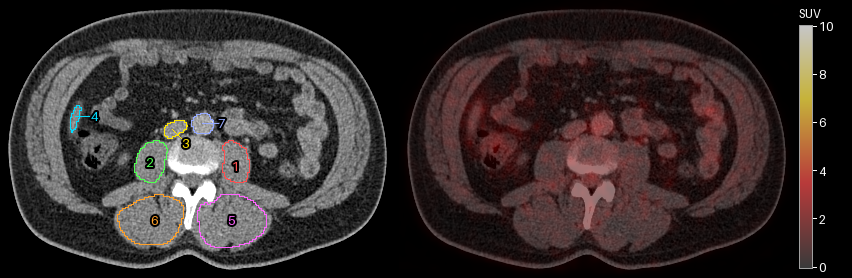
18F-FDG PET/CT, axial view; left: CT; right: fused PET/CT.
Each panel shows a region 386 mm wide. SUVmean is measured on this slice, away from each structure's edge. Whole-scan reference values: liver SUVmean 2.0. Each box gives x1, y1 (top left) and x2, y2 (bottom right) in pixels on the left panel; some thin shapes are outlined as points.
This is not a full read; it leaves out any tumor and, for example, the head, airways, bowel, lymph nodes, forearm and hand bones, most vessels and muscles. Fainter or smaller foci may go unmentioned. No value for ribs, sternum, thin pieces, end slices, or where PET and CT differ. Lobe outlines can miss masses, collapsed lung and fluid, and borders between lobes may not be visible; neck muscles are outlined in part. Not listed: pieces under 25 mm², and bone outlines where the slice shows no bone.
The slice passes through the abdomen.
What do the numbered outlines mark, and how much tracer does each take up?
1: left psoas muscle, mean SUV 0.9
2: right psoas muscle, mean SUV 0.8
3: IVC, mean SUV 1.4, below the liver
4: liver
5: left paraspinal muscles, mean SUV 0.7
6: right paraspinal muscles, mean SUV 0.7
7: aorta, mean SUV 1.9, similar to the liver
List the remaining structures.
Right kidney: x1=120 y1=156 x2=126 y2=162
Vertebrae (parts of two levels): x1=170 y1=162 x2=204 y2=173 and x1=208 y1=182 x2=215 y2=199 and outline 179,183 187,188 191,197 205,183 210,188 210,199 200,196 196,202 190,227 185,226 187,202 183,196 173,193